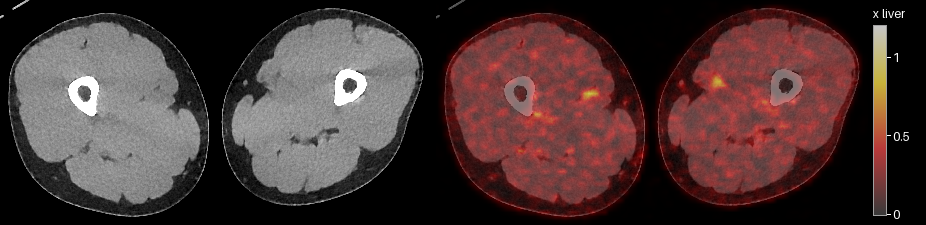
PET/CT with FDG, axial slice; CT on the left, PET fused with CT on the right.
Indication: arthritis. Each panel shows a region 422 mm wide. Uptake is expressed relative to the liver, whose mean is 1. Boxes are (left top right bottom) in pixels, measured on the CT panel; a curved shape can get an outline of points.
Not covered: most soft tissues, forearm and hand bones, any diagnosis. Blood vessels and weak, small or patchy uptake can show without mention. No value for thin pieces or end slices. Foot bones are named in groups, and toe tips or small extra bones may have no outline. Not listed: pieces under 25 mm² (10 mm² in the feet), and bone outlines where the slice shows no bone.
Thigh level.
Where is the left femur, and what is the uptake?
At (335 67 368 105); about 0.1 x liver.
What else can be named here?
Right femur: (68 75 99 116); about 0.1 x liver